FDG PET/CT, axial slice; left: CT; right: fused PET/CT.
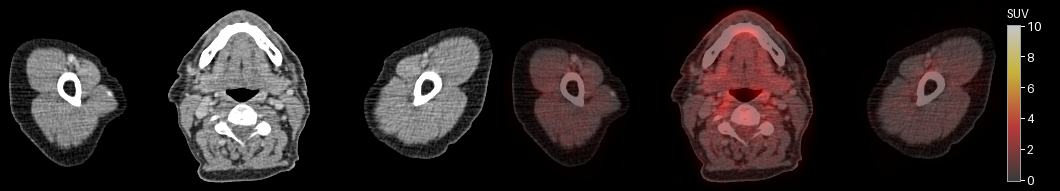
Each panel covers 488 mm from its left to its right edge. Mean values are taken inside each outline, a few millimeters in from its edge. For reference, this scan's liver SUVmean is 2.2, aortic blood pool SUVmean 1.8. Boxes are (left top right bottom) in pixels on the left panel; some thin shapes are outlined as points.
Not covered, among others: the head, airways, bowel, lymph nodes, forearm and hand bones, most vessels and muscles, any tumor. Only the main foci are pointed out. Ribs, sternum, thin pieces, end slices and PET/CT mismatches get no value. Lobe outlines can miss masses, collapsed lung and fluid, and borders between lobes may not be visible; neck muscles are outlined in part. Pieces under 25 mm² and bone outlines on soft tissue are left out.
Level of the middle cervical spine.
Left humerus (413 70 441 105): SUVmean 0.7. Right humerus, (57 72 81 106), SUVmean 0.8. Cervical vertebrae (parts of two levels) (228 104 254 123) and (211 115 218 120) and (258 121 269 131) and (216 123 243 143) and (251 129 267 135): SUVmean 2.6.
A focus of increased uptake lies at the level of the middle of the neck, right of the midline, in front of the spine, at (216 91 228 113); peak SUV 3.9 in this picture. There is a focus of increased uptake at the level of the middle of the neck, left of the midline, in front of the spine (peak SUV 3.7 in this picture), at (253 89 263 97). Focal uptake at the level of the middle of the neck, over 4 cm in front of the spine, near the midline, at (233 30 251 36): peak SUV 3.6 in this picture.